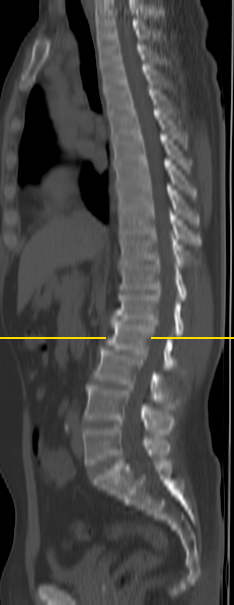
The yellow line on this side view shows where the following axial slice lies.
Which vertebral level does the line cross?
The slice is at L2.
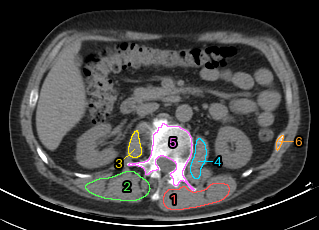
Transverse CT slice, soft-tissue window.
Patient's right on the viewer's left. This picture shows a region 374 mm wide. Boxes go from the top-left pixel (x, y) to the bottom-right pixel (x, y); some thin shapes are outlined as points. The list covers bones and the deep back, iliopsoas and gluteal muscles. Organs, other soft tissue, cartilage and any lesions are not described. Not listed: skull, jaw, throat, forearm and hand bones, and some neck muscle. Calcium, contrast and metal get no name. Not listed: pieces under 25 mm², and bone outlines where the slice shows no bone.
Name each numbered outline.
1: left deep back muscles
2: right deep back muscles
3: right psoas
4: left psoas
5: L2 vertebra
6: left 11th rib
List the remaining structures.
Part of L1: (153, 193) to (157, 198)
Left 12th rib: (243, 171) to (251, 176)
Right 10th rib: (30, 93) to (36, 104)
Right 11th rib: (37, 149) to (46, 162)
Right 12th rib: (76, 174) to (89, 177)